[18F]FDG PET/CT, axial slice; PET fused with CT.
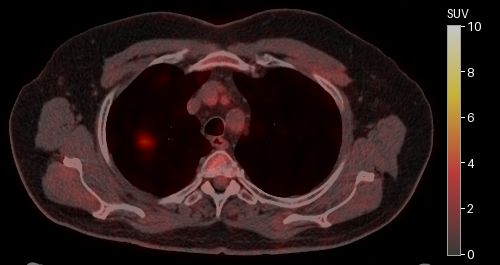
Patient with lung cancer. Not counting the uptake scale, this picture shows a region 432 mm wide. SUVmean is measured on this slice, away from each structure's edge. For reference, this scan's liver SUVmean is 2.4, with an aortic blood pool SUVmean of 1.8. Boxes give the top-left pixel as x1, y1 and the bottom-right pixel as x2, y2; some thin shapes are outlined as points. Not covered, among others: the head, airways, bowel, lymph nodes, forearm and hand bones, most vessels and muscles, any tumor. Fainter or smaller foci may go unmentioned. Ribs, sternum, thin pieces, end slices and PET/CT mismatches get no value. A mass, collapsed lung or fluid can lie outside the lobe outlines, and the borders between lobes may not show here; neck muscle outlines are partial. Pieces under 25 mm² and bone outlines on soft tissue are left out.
Chest.
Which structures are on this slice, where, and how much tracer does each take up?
Upper lobe of the left lung x1=234 y1=70 x2=340 y2=196: mean SUV 0.3, well below the liver. Upper lobe of the right lung, x1=107 y1=65 x2=209 y2=195, mean SUV 0.4, well below the liver. Left paraspinal muscles x1=225 y1=199 x2=256 y2=219: mean SUV 0.8. Right paraspinal muscles x1=180 y1=197 x2=213 y2=219: mean SUV 0.8. Left scapula: outline 361,171 372,173 372,180 360,181 351,197 327,215 329,225 323,226 309,219 284,221 291,214 319,215 335,207 349,196. The right scapula is at outline 66,157 80,161 84,182 103,201 135,206 142,210 143,215 117,208 105,217 95,216 93,213 99,209 100,202 85,187 78,170 64,164. The sternum is at x1=192 y1=50 x2=248 y2=69. Vertebrae (parts of two levels) x1=202 y1=151 x2=238 y2=176 and x1=227 y1=180 x2=255 y2=202 and x1=202 y1=182 x2=213 y2=190 and x1=204 y1=190 x2=235 y2=215 and x1=185 y1=191 x2=199 y2=204: mean SUV 2.2. Right ribs at x1=148 y1=56 x2=175 y2=65 and x1=99 y1=93 x2=112 y2=162 and x1=160 y1=173 x2=202 y2=201. Left ribs: x1=264 y1=57 x2=295 y2=69 and x1=316 y1=76 x2=343 y2=110 and outline 342,163 329,187 301,206 279,206 257,200 237,177 240,170 244,178 261,191 284,199 296,199 318,190.
There is a focus of increased uptake in the right lung field, in or next to the upper lobe of the right lung (SUV up to 4.5 here), at x1=139 y1=137 x2=150 y2=145.